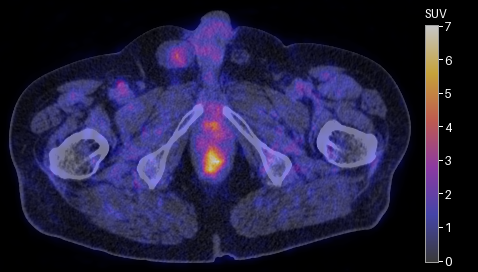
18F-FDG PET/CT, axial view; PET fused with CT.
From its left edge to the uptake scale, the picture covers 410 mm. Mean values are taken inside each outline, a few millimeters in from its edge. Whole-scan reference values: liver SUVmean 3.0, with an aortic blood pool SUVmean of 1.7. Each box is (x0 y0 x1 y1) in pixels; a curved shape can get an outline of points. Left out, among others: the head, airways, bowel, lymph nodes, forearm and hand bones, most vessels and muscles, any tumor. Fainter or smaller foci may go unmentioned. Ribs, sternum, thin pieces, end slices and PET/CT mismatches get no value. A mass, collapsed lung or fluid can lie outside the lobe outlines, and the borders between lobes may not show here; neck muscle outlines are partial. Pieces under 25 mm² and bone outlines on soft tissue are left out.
Pelvic level.
[{"structure": "left gluteus maximus", "location": "(234 177 361 235)", "uptake": "SUVmean about 0.7"}, {"structure": "right gluteus maximus", "location": "(70 187 193 241)", "uptake": "SUVmean about 0.7"}, {"structure": "left iliopsoas", "location": "(314 107 329 124)"}, {"structure": "right iliopsoas", "location": "(88 108 107 130)", "uptake": "SUVmean about 1.3"}, {"structure": "left inferior pubic (ischiopubic) ramus and ischium", "location": "outline 222,105 235,111 259,141 289,159 289,170 278,186 268,184 270,179 261,157 224,115", "uptake": "SUVmean about 1.2"}, {"structure": "right inferior pubic (ischiopubic) ramus and ischium", "location": "outline 197,104 203,105 203,110 173,142 160,180 150,189 137,172 139,161 166,144 182,117", "uptake": "SUVmean about 1.2"}, {"structure": "left femur", "location": "(317 120 377 167)", "uptake": "SUVmean about 0.8"}, {"structure": "right femur", "location": "(48 128 108 179)", "uptake": "SUVmean about 0.7"}]
Further areas of uptake in the abdomen or pelvis: (205 150 221 172); peak over SUV 7, where the scale ends.